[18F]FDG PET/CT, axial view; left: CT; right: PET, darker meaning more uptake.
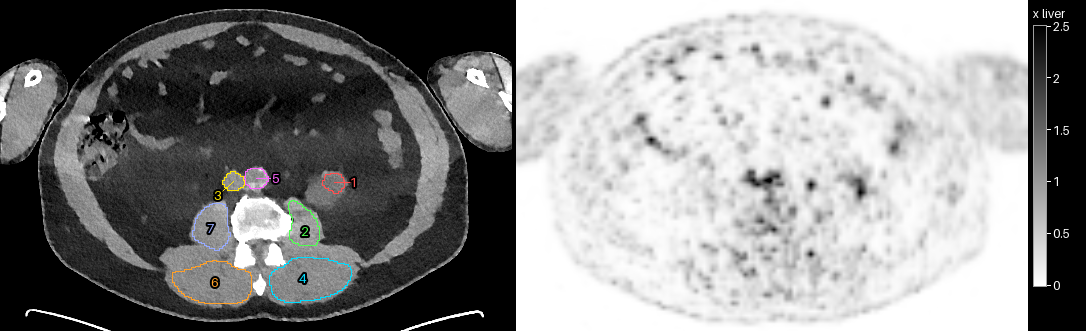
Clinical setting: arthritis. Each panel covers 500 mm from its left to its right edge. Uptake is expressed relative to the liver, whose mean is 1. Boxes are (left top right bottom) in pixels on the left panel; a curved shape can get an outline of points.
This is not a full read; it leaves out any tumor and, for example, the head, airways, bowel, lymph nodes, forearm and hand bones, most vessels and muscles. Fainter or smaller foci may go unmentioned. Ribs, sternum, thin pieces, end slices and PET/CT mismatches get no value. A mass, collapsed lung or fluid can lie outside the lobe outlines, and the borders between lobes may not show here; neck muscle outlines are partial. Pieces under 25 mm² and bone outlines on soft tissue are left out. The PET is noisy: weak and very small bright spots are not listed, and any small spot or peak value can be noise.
The slice passes through the abdomen.
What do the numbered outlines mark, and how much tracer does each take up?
1: left kidney
2: left psoas, mean uptake 0.5 times the liver's
3: inferior vena cava, mean uptake 1.4 times the liver's
4: left deep back muscles, mean uptake 0.4 times the liver's
5: aorta, mean uptake 1.7 times the liver's
6: right deep back muscles, mean uptake 0.3 times the liver's
7: right psoas, mean uptake 0.3 times the liver's
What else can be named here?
Vertebrae (parts of two levels): (233 197 287 267) and (242 252 254 265) and (265 254 277 264) and (255 277 264 294); mean uptake 0.8 times the liver's
Increased uptake in or close to the left kidney lies at (342 187 347 194); peak over 2.5 x liver, where the scale ends.